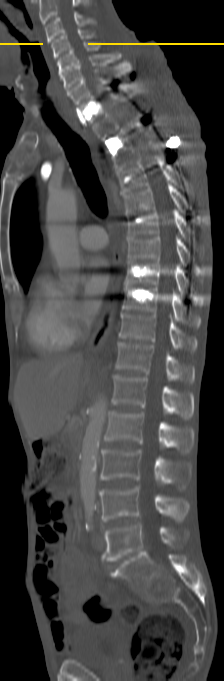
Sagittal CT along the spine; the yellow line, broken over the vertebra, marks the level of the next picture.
The line runs through the body of C4.
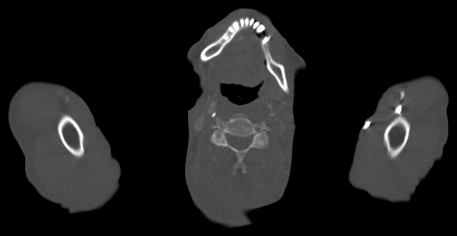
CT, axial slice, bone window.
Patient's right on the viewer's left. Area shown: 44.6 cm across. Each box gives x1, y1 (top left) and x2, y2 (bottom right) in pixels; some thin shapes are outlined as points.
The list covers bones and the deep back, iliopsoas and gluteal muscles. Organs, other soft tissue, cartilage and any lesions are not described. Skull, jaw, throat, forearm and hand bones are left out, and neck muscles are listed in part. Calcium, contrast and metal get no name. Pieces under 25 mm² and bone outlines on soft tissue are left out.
| Structure | Location |
|---|---|
| C4 | x1=212 y1=118 x2=269 y2=148 and x1=212 y1=136 x2=225 y2=144 |
| part of C5 | x1=224 y1=141 x2=249 y2=172 and x1=212 y1=130 x2=225 y2=138 |
| left humerus | x1=383 y1=109 x2=410 y2=160 |
| right humerus | x1=57 y1=113 x2=84 y2=159 |